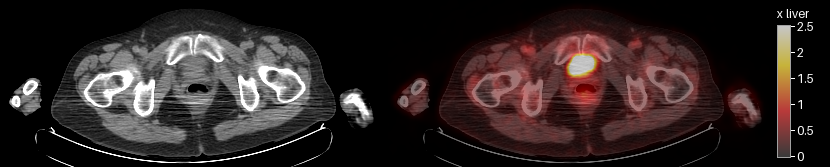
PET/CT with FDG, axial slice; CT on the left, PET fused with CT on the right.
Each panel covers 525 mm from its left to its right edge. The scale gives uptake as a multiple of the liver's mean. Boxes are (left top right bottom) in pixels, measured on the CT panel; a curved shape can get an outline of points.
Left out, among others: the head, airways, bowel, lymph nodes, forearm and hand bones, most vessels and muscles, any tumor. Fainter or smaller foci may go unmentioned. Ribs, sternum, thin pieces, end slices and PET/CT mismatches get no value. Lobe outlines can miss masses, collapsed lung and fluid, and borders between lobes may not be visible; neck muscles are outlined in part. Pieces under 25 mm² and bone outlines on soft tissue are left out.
The slice passes through the pelvis.
[{"structure": "urinary bladder", "location": "(180 55 208 73)", "uptake": "peak above 2.5 times the liver's mean, the top of the scale"}, {"structure": "left femoral artery", "location": "(247 41 253 47)"}, {"structure": "right femoral artery", "location": "(133 46 138 52)"}, {"structure": "left femoral vein", "location": "(240 42 247 49)"}, {"structure": "right femoral vein", "location": "(140 47 146 54)"}, {"structure": "left gluteus maximus", "location": "(216 106 298 140)", "uptake": "mean uptake 0.2 times the liver's"}, {"structure": "right gluteus maximus", "location": "(99 110 183 142)", "uptake": "mean uptake 0.3 times the liver's"}, {"structure": "left iliopsoas", "location": "(257 46 276 62)", "uptake": "mean uptake 0.3 times the liver's"}, {"structure": "right iliopsoas", "location": "(111 50 132 65)", "uptake": "mean uptake 0.3 times the liver's"}, {"structure": "left pubic bone", "location": "(194 35 223 61)", "uptake": "mean uptake 0.5 times the liver's"}, {"structure": "left ischium", "location": "(238 76 258 110)", "uptake": "mean uptake 0.4 times the liver's"}, {"structure": "right ischium", "location": "(133 80 154 116)", "uptake": "mean uptake 0.5 times the liver's"}, {"structure": "right pubic bone", "location": "(167 36 191 64)"}, {"structure": "left femur", "location": "(258 65 304 102)", "uptake": "mean uptake 0.2 times the liver's"}, {"structure": "right femur", "location": "(84 70 133 106)", "uptake": "mean uptake 0.3 times the liver's"}]